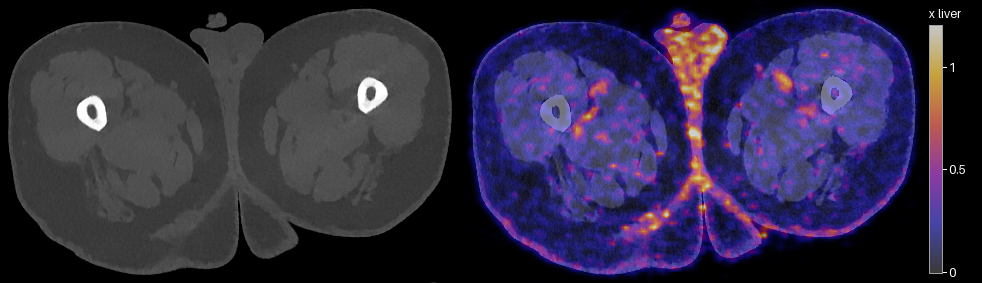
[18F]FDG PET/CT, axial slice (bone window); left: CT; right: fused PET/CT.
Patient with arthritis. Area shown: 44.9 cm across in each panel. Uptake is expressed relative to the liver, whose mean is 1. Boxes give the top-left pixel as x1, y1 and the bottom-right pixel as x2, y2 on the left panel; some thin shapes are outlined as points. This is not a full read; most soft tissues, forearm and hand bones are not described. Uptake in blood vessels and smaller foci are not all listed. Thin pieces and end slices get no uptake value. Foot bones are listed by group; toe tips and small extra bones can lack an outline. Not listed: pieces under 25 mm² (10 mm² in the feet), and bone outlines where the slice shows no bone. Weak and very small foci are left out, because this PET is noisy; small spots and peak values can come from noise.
Thighs.
| Structure | Location | Uptake |
|---|---|---|
| left femur | x1=358 y1=75 x2=387 y2=112 | mean uptake 0.2 times the liver's |
| right femur | x1=75 y1=93 x2=106 y2=130 | mean uptake 0.1 times the liver's |
A focus of increased uptake lies between the thighs, at x1=223 y1=127 x2=236 y2=145; peak over 1.2 x liver, where the scale ends. There is a focus of increased uptake between the thighs (peak over 1.2 x liver, where the scale ends), at x1=230 y1=25 x2=261 y2=72.